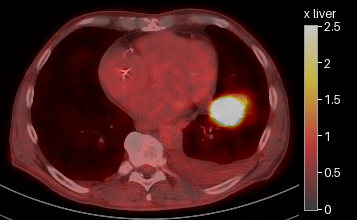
PET/CT with FDG, axial view; fused image.
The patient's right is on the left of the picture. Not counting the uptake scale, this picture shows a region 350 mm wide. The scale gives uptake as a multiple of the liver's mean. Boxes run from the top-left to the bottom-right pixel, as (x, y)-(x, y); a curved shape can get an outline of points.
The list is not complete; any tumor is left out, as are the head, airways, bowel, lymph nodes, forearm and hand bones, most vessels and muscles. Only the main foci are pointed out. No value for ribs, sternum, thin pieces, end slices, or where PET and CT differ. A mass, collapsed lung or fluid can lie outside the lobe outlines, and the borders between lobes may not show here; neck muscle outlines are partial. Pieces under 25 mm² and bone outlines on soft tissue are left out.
Chest.
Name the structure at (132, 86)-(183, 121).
Left atrium, mean uptake 0.7 times the liver's.
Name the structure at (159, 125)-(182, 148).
Aorta, mean uptake 0.7 times the liver's.
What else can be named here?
Right deep back muscles: (104, 184)-(143, 202); mean uptake 0.5 times the liver's
Left ribs: (253, 47)-(267, 66) and (269, 87)-(276, 109) and (259, 129)-(269, 150) and (163, 161)-(166, 170) and outline (235, 177) (238, 177) (238, 180) (223, 191) (211, 194) (201, 190) (217, 186)
Right middle lobe: (35, 27)-(120, 92); mean uptake 0.2 times the liver's
Right ventricle: (127, 31)-(187, 74); mean uptake 0.6 times the liver's
Left lower lobe: (182, 91)-(268, 164); mean uptake 0.4 times the liver's
Vertebrae (parts of two levels): (140, 135)-(149, 138) and (128, 138)-(161, 166) and (130, 174)-(165, 189)
Left upper lobe: (208, 26)-(267, 98); mean uptake 0.3 times the liver's
Right atrium: (97, 50)-(145, 102); mean uptake 0.7 times the liver's
Right lower lobe: (32, 86)-(134, 181); mean uptake 0.3 times the liver's
Left deep back muscles: (153, 183)-(192, 202); mean uptake 0.4 times the liver's
Myocardium: outline (187, 42) (204, 42) (212, 47) (217, 57) (217, 76) (211, 92) (204, 99) (192, 103) (185, 101) (204, 86) (208, 77) (209, 62) (203, 51) (189, 49) (170, 66) (152, 73) (160, 60); mean uptake 0.7 times the liver's
Right ribs: (37, 50)-(49, 69) and (27, 87)-(33, 107) and (27, 125)-(37, 143) and (120, 162)-(131, 174) and outline (48, 167) (54, 169) (71, 182) (90, 190) (78, 192) (67, 187) (53, 176)
Sternum: (138, 19)-(161, 30)
Left ventricle: (152, 49)-(208, 100); mean uptake 0.7 times the liver's
Focal uptake in the chest, left of the midline, next to the left lower lobe and the left upper lobe, at (209, 95)-(249, 126): peak above 2.5 times the liver's mean, the top of the scale.